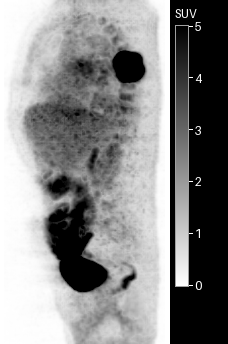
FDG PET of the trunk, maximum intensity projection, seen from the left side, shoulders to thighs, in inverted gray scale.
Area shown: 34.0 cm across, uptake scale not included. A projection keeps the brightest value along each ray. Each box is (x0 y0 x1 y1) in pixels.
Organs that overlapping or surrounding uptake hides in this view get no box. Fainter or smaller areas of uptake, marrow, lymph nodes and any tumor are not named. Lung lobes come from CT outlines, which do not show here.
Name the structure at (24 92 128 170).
Liver, around SUV 3.1 as projected.
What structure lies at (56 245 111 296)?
Bladder, peak above the display maximum of SUV 5.
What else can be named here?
Kidney region: (79 133 128 192); SUV up to 4.5 here
Increased uptake at the level of the chest covers (107 50 145 83) (peak above the display maximum of SUV 5). There is a focus of increased uptake at the level of the chest (SUV up to 4.6 here), at (98 64 109 80).
Further increased uptake at (47 175 72 195), (88 148 97 170) and (121 272 135 288) (brightest of these: peak above the display maximum of SUV 5) lies outside the named organs, though on this projection it may overlap them. There is also increased uptake at (47 196 93 260) on this projection (peak above the display maximum of SUV 5).